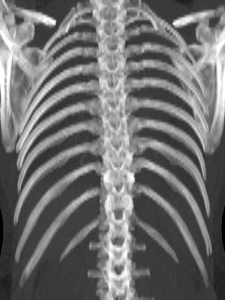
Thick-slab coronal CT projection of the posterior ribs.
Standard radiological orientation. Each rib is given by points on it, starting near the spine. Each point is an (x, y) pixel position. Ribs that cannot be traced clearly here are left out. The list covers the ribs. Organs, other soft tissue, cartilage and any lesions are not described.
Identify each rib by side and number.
Right 1st rib: (80, 11) (60, 27)
Left 1st rib: (138, 8)
Right 2nd rib: (80, 20)
Left 2nd rib: (139, 17) (181, 40)
Right 3rd rib: (81, 35) (61, 44)
Left 3rd rib: (139, 30)
Right 4th rib: (83, 51) (62, 58)
Left 4th rib: (141, 48) (162, 49)
Right 5th rib: (83, 69) (62, 76) (41, 93)
Left 5th rib: (141, 64) (162, 66)
Right 6th rib: (83, 86) (62, 94) (42, 109)
Left 6th rib: (141, 82) (162, 84) (183, 95)
Right 7th rib: (83, 106) (63, 113) (43, 126)
Left 7th rib: (142, 101) (163, 106) (184, 115)
Right 8th rib: (84, 125) (64, 133) (44, 144)
Left 8th rib: (142, 122) (164, 126) (185, 139)
Right 9th rib: (86, 146) (65, 156) (45, 169)
Left 9th rib: (144, 143) (165, 151) (187, 164)
Right 10th rib: (87, 168) (66, 181) (45, 200)
Left 10th rib: (145, 163) (166, 175) (187, 195)
Right 11th rib: (87, 194) (66, 212) (45, 239)
Left 11th rib: (145, 189) (166, 205) (187, 234)
Right 12th rib: (87, 228) (66, 249)
Left 12th rib: (145, 226) (165, 245)